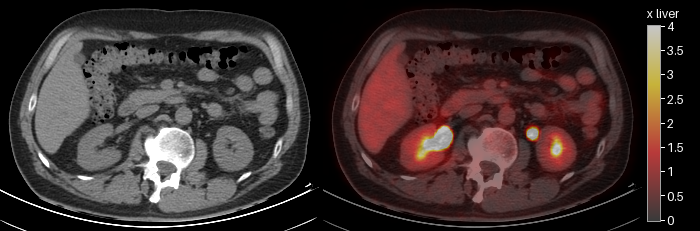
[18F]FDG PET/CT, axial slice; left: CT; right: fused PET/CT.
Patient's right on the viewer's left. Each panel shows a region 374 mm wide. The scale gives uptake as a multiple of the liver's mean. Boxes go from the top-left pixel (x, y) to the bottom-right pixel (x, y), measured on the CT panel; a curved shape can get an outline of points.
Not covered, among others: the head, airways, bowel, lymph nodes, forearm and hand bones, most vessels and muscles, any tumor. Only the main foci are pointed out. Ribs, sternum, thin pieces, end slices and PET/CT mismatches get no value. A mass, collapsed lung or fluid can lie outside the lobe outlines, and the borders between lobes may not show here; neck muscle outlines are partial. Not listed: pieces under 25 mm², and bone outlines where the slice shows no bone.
Abdomen.
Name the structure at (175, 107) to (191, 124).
Aorta, mean uptake 0.7 times the liver's.
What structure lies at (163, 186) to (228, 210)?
Left deep back muscles, mean uptake 0.3 times the liver's.
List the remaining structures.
Vertebrae (parts of two levels): (141, 128) to (193, 187) and outline (154, 174) (158, 176) (160, 183) (169, 180) (172, 181) (172, 185) (162, 186) (159, 189) (157, 201) (150, 200) (156, 190) (156, 184) (150, 178); mean uptake 0.6 times the liver's
Gallbladder: (74, 53) to (83, 62)
Right deep back muscles: (83, 173) to (148, 201); mean uptake 0.4 times the liver's
Liver: (34, 43) to (90, 153); here 1.0 times the whole liver's mean
Inferior vena cava: (136, 105) to (158, 117)
Right kidney: (77, 123) to (121, 170); mean uptake 1.4 times the liver's
Right ribs: (29, 95) to (35, 110) and (39, 153) to (48, 166) and (77, 176) to (91, 179)
Right psoas: (130, 136) to (142, 159)
Pancreas: (131, 90) to (165, 104); mean uptake 0.6 times the liver's
Left ribs: (274, 140) to (281, 156) and (238, 173) to (250, 181)
Left psoas: (190, 142) to (204, 180)
Left kidney: (213, 126) to (252, 171); mean uptake 1.2 times the liver's
Increased uptake in or close to the left kidney lies at (203, 126) to (215, 140) and (227, 137) to (239, 157); brightest of these: peak above 4 times the liver's mean, the top of the scale. Increased uptake in or close to the right kidney lies at (93, 125) to (129, 159); peak above 4 times the liver's mean, the top of the scale.